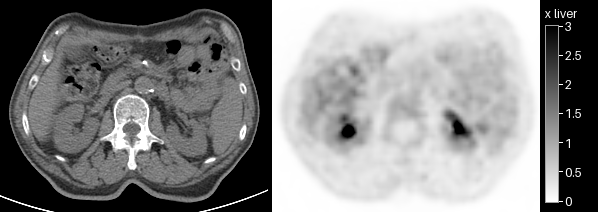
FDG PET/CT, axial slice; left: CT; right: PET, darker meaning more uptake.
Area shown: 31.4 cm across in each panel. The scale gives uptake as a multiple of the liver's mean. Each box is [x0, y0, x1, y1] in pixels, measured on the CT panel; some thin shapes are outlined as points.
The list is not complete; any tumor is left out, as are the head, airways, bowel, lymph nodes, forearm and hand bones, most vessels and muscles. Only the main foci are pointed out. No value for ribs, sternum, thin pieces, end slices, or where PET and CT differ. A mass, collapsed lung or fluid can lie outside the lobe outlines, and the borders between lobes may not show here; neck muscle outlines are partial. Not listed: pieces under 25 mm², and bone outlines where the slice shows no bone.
Abdomen.
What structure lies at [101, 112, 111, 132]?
Right psoas.
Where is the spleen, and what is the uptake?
At [210, 78, 241, 153]; mean uptake 0.8 times the liver's.
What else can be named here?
Right deep back muscles: [74, 146, 125, 183]; mean uptake 0.3 times the liver's
Left deep back muscles: [138, 145, 190, 183]; mean uptake 0.3 times the liver's
Left ribs: [232, 59, 240, 69] and [240, 84, 246, 93] and [240, 126, 245, 139] and [205, 158, 214, 162]
Left psoas: [151, 109, 162, 133]
Left kidney: [167, 119, 207, 155]; mean uptake 1.2 times the liver's
Vertebrae (parts of two levels): [102, 95, 162, 149] and outline 122,140 126,142 129,148 133,148 136,142 141,142 143,145 144,148 138,149 133,155 134,168 128,166 130,158 129,148 119,147; mean uptake 0.9 times the liver's
Inferior vena cava: [115, 83, 125, 88]
Aorta: [135, 76, 153, 93]; mean uptake 0.7 times the liver's
Gallbladder: [67, 44, 86, 59]
Right ribs: [43, 55, 47, 61] and [29, 76, 36, 87] and [23, 114, 27, 133] and [56, 156, 63, 160]
Pancreas: [113, 67, 131, 79]
Liver: [28, 51, 62, 141]; mean uptake on this slice 1.0 times the whole liver's mean
Right kidney: [53, 104, 98, 152]; mean uptake 1.4 times the liver's
Increased uptake in or close to the left kidney lies at [176, 114, 197, 136]; peak over 3 x liver, where the scale ends. Increased uptake in or close to the right kidney lies at [68, 123, 84, 138] and [70, 116, 74, 121]; highest among them: peak over 3 x liver, where the scale ends.